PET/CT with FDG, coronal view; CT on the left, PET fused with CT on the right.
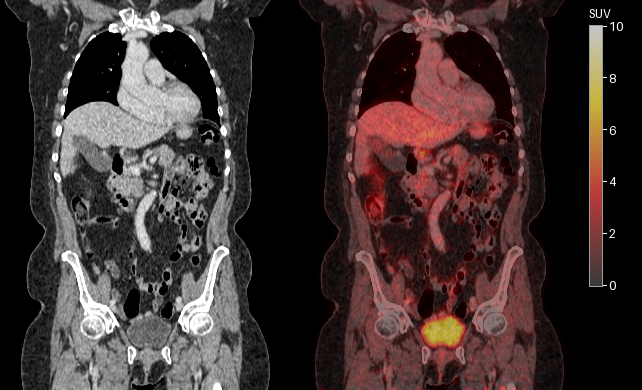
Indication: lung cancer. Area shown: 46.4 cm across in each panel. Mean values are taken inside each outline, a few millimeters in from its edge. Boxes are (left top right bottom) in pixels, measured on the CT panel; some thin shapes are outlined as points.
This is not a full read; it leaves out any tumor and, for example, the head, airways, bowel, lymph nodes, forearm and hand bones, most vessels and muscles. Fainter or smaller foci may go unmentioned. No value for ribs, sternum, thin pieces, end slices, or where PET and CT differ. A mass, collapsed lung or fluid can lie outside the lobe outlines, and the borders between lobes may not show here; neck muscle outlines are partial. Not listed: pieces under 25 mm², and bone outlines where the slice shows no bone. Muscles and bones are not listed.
The plane lies in the middle of the trunk.
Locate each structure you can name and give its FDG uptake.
[{"structure": "urinary bladder", "location": "(127 317 170 346)", "uptake": "peak SUV 8.2 in this picture"}, {"structure": "gallbladder", "location": "(72 135 108 170)", "uptake": "SUVmean 1.6"}, {"structure": "liver", "location": "(60 101 169 175)", "uptake": "SUVmean 3.2"}, {"structure": "left lower lobe", "location": "(203 112 219 125)"}, {"structure": "right lower lobe", "location": "(63 103 80 117)"}, {"structure": "right middle lobe", "location": "(67 81 118 104)", "uptake": "SUVmean 0.6"}, {"structure": "left upper lobe", "location": "(150 32 216 113)", "uptake": "SUVmean 0.5"}, {"structure": "right upper lobe", "location": "(70 32 125 81)", "uptake": "SUVmean 0.5"}, {"structure": "pancreas", "location": "(117 169 139 194) and (153 144 174 166) and (134 163 139 166)", "uptake": "SUVmean 2.5"}, {"structure": "stomach", "location": "(175 124 191 138)", "uptake": "SUVmean 2.7"}, {"structure": "myocardium", "location": "outline 170,82 183,82 199,97 200,110 191,121 165,121 154,108 154,105 160,105 170,116 175,118 186,118 194,110 195,103 192,97 182,87 175,87 168,93 162,93 163,86", "uptake": "SUVmean 1.7"}, {"structure": "right atrium", "location": "(116 84 149 119)", "uptake": "SUVmean 2.1"}, {"structure": "left ventricle", "location": "(154 88 194 117)", "uptake": "SUVmean 1.9"}, {"structure": "right ventricle", "location": "(144 107 164 123)", "uptake": "SUVmean 2.0"}, {"structure": "aorta", "location": "(121 45 153 100) and (135 191 155 246)", "uptake": "SUVmean 2.0"}, {"structure": "left iliac artery", "location": "(175 296 181 301)"}, {"structure": "right external iliac or femoral artery", "location": "(109 300 114 305)"}, {"structure": "left external iliac or femoral vein", "location": "(175 302 182 310)"}, {"structure": "right external iliac or femoral vein", "location": "(111 306 115 310)"}, {"structure": "portal and splenic vein", "location": "(128 165 139 175) and (148 156 155 162)"}, {"structure": "pulmonary artery", "location": "(143 60 163 83)", "uptake": "SUVmean 1.9"}]